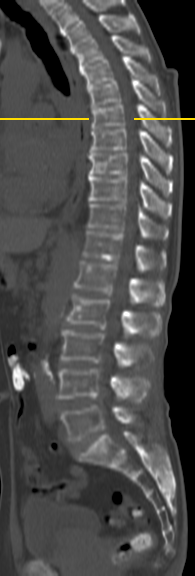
The yellow line on this side view shows where the following axial slice lies.
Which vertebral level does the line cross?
The slice is at T7.
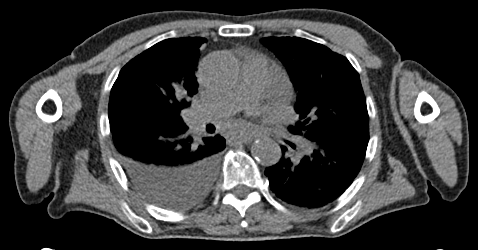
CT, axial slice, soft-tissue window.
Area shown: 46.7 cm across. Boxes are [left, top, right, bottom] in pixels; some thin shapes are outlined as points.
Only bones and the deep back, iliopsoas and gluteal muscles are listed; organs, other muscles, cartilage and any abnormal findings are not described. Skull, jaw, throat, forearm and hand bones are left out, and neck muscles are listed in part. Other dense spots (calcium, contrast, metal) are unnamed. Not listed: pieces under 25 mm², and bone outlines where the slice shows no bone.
[{"structure": "T7", "location": "[223, 151, 261, 189] and [222, 196, 259, 215]"}, {"structure": "left rib 3", "location": "[298, 29, 324, 44]"}, {"structure": "left rib 4", "location": "[347, 54, 360, 71]"}, {"structure": "left rib 5", "location": "[367, 97, 374, 116]"}, {"structure": "left rib 6", "location": "[365, 137, 375, 161]"}, {"structure": "left rib 7", "location": "[333, 177, 363, 210]"}, {"structure": "left rib 8", "location": "[259, 181, 286, 212]"}, {"structure": "right rib 3", "location": "[145, 31, 173, 48]"}, {"structure": "right rib 4", "location": "[105, 68, 118, 91]"}, {"structure": "right rib 5", "location": "[101, 116, 109, 136]"}, {"structure": "right rib 6", "location": "[111, 160, 126, 188]"}, {"structure": "right rib 7", "location": "[148, 206, 187, 219]"}, {"structure": "sternum", "location": "[219, 24, 253, 35]"}, {"structure": "left humerus", "location": "[414, 91, 439, 122]"}, {"structure": "right humerus", "location": "[36, 89, 61, 122]"}, {"structure": "left scapula", "location": "[331, 202, 359, 231]"}, {"structure": "right scapula", "location": "[123, 204, 151, 231]"}, {"structure": "left paraspinal muscles", "location": "[248, 205, 283, 225]"}, {"structure": "right paraspinal muscles", "location": "[201, 206, 238, 225]"}]